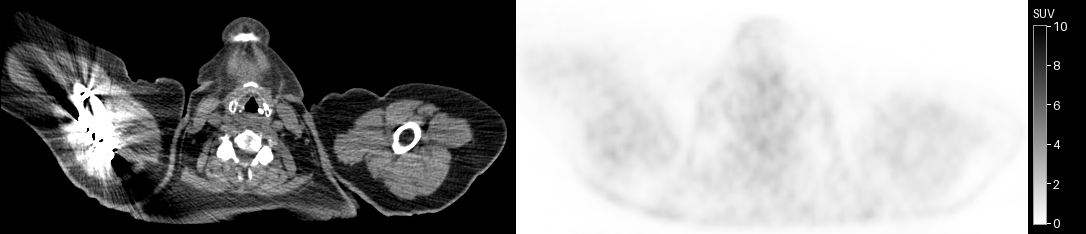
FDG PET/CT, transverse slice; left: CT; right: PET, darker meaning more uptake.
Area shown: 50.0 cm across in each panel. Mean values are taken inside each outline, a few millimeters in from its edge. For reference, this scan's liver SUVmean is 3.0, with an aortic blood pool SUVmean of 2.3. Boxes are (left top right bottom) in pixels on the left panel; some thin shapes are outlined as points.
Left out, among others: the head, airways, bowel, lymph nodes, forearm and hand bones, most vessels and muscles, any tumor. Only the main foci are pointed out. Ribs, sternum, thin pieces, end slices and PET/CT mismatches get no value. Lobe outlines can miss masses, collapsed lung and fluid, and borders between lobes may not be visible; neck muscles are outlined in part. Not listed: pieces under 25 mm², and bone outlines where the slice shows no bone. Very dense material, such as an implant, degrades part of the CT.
Middle of the neck.
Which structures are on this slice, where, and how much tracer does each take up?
[{"structure": "left deep back muscles (part)", "location": "(252 166 273 185)", "uptake": "SUVmean 1.6"}, {"structure": "right deep back muscles (part)", "location": "(211 166 231 181)"}, {"structure": "left humerus", "location": "(392 122 420 154)", "uptake": "SUVmean 1.0"}, {"structure": "right humerus", "location": "(74 82 115 139)", "uptake": "SUVmean 1.4"}, {"structure": "cervical vertebrae (parts of two levels)", "location": "(235 131 260 148) and (222 135 228 141) and (217 142 237 161) and (252 146 271 164) and (222 154 231 158)", "uptake": "SUVmean 2.2"}]